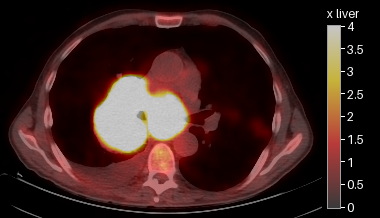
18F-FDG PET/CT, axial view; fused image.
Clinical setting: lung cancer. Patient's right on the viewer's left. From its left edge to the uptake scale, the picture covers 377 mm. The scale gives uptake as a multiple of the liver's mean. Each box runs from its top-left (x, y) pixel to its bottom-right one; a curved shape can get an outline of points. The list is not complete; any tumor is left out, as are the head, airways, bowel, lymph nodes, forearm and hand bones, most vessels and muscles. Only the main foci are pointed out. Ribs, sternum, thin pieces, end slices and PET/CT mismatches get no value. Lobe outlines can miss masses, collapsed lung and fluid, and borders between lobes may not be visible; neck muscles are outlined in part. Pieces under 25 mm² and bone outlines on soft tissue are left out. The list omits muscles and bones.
Thoracic level.
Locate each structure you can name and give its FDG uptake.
Left lower lobe (179, 125) to (268, 190): mean uptake 0.3 times the liver's. The right lower lobe is at (53, 118) to (131, 166), mean uptake 0.3 times the liver's. Left upper lobe (172, 26) to (274, 138): mean uptake 0.2 times the liver's. Right upper lobe (50, 26) to (178, 126): mean uptake 0.3 times the liver's. Aorta (151, 52) to (182, 81) and (173, 131) to (198, 157): mean uptake 0.8 times the liver's. Pulmonary artery, (153, 67) to (199, 101) and (207, 116) to (218, 130), mean uptake 0.8 times the liver's.
Increased uptake in the chest, right of the midline, next to the right upper lobe and the right lower lobe covers (92, 73) to (191, 157) (peak above 4 times the liver's mean, the top of the scale).